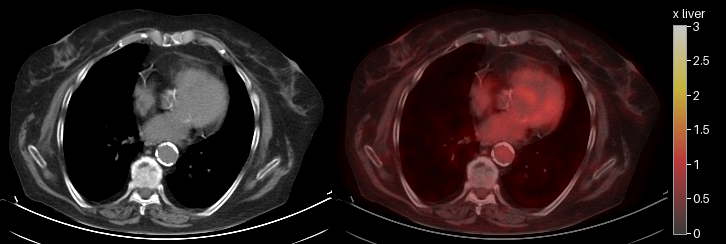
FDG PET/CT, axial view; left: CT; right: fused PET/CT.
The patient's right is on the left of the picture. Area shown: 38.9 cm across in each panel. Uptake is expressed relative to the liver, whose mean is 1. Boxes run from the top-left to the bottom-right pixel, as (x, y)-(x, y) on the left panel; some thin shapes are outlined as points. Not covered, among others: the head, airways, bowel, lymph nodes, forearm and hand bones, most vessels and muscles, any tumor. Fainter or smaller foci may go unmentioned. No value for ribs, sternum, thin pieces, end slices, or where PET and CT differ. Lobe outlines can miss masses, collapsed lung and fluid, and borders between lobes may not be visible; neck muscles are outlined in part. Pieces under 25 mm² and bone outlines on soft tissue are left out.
The slice passes through the chest.
The lower lobe of the left lung is at (167, 135)-(252, 207), about 0.3 x liver. The lower lobe of the right lung is at (63, 103)-(141, 201), about 0.3 x liver. The middle lobe of the right lung is at (70, 44)-(147, 120), about 0.2 x liver. Upper lobe of the left lung (215, 70)-(253, 138): about 0.2 x liver. The heart muscle is at (184, 77)-(227, 127), about 0.9 x liver. Left atrium (144, 109)-(192, 140): about 0.8 x liver. Right atrium, (132, 75)-(157, 114), about 0.7 x liver. Left ventricle at (176, 93)-(214, 119). Right ventricle, (163, 63)-(209, 87), about 0.6 x liver. The aorta is at (156, 143)-(178, 165) and (162, 90)-(174, 105), about 0.8 x liver. Left paraspinal muscles, (148, 206)-(181, 222), about 0.3 x liver. Right paraspinal muscles, (109, 205)-(138, 218), about 0.3 x liver. The left scapula is at (258, 159)-(278, 178). Right scapula at (29, 146)-(43, 165). Sternum: (161, 33)-(184, 46). The vertebrae (parts of three levels) are at (136, 158)-(159, 170) and (132, 164)-(160, 188) and (129, 196)-(159, 205) and (140, 206)-(144, 213). The right ribs are at (108, 43)-(121, 53) and (77, 64)-(89, 81) and (62, 91)-(70, 108) and (57, 123)-(62, 146) and (65, 178)-(90, 207). The left ribs are at (237, 69)-(250, 86) and (252, 97)-(258, 116) and (251, 128)-(258, 151) and outline (239, 177) (240, 179) (235, 188) (219, 207) (208, 215) (197, 215) (213, 206).